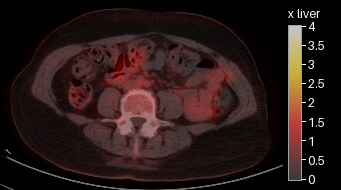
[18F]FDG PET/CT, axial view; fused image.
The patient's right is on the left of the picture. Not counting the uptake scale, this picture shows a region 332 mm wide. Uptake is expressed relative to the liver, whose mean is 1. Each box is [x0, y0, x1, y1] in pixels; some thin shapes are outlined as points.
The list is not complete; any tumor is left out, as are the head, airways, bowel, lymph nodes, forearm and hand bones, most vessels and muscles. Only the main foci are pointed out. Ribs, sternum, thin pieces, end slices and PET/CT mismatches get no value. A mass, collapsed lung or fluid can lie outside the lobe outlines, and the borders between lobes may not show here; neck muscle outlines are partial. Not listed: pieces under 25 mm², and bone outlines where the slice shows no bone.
The slice passes through the abdomen.
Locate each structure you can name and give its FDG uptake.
Structures:
- Left common iliac artery: [144, 80, 150, 86]
- Right common iliac artery: [136, 75, 143, 83]
- Left deep back muscles: [142, 129, 188, 158]; mean uptake 0.3 times the liver's
- Right deep back muscles: [85, 127, 131, 155]; mean uptake 0.3 times the liver's
- Left psoas: [159, 92, 181, 118]; mean uptake 0.3 times the liver's
- Right psoas: [98, 88, 118, 116]; mean uptake 0.4 times the liver's
- Vertebrae (parts of two levels): [103, 91, 171, 134] and [123, 128, 131, 134] and [141, 128, 150, 135]; mean uptake 0.8 times the liver's